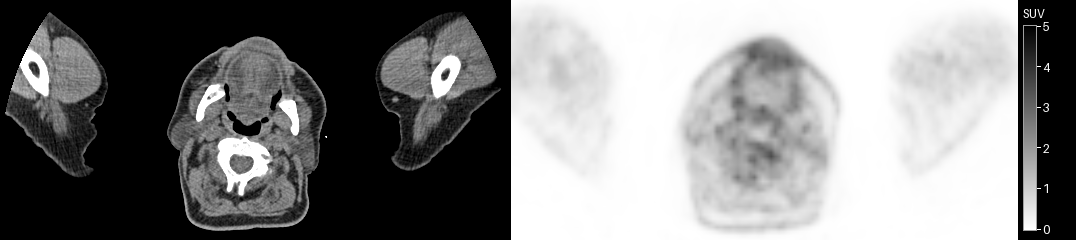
FDG PET/CT, axial slice; CT on the left, PET in inverted gray scale on the right.
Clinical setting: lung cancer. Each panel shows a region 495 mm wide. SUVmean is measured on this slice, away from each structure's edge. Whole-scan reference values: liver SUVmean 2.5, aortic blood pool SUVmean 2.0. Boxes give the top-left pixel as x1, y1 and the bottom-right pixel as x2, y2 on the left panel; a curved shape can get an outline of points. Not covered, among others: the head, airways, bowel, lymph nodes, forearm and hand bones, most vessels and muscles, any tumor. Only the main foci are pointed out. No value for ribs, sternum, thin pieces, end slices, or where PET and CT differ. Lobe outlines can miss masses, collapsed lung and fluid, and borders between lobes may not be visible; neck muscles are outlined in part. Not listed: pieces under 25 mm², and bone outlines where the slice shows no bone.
Level of the upper cervical spine.
On this slice:
- Left humerus: x1=431 y1=56 x2=459 y2=98; mean SUV 0.7
- Right humerus: x1=21 y1=50 x2=48 y2=96; mean SUV 0.7
- Cervical vertebra: x1=218 y1=138 x2=271 y2=194; mean SUV 2.3